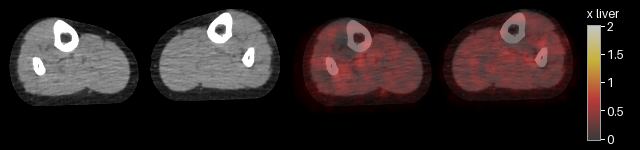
FDG PET/CT, transverse slice; left: CT; right: fused PET/CT.
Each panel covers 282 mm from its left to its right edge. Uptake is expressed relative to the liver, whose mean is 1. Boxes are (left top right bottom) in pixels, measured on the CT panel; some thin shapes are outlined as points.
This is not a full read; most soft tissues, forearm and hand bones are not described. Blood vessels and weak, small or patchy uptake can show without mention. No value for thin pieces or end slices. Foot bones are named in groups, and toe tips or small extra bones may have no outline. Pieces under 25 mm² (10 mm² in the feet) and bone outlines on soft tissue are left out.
The slice passes through the lower legs.
[{"structure": "left fibula", "location": "(243 48 254 66)"}, {"structure": "right fibula", "location": "(33 57 44 74)"}, {"structure": "left tibia", "location": "(207 13 232 43)", "uptake": "about 0.1 x liver"}, {"structure": "right tibia", "location": "(53 20 78 51)", "uptake": "about 0.2 x liver"}]